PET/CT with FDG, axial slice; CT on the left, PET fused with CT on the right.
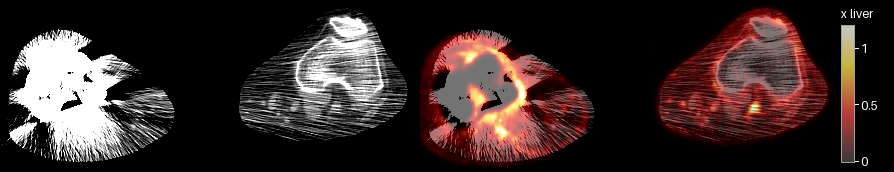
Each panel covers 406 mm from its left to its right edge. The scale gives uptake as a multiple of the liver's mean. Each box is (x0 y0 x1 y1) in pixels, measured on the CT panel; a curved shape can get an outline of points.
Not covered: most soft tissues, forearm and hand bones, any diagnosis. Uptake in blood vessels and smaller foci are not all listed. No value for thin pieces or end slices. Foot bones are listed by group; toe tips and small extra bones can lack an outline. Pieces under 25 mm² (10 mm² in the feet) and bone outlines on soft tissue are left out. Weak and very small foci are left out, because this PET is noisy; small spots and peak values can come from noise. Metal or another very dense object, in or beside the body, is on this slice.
At or near the knees.
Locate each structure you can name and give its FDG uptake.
| Structure | Location | Uptake |
|---|---|---|
| left femur | (295 37 382 100) | about 0.1 x liver |
| right femur | (21 41 115 121) | about 0.2 x liver away from the focus |
| left kneecap | (330 18 367 38) | about 0.1 x liver |
| right tibia | (41 120 61 130) | - |
A focus of increased uptake lies in the right femur, at (86 75 105 112); peak above the display maximum of 1.2 x liver. Blood vessels and other physiologic uptake can look like this, as can disease.